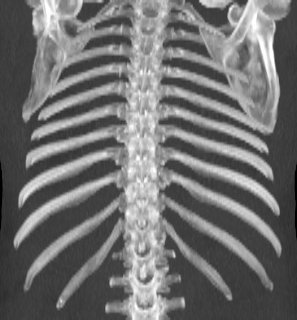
CT, coronal projection of the back half of the rib cage (maximum intensity).
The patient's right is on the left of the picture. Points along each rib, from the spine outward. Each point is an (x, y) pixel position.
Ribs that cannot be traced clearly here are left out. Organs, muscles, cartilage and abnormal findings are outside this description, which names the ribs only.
Right 1st rib: (124, 2)
Left 1st rib: (182, 8)
Right 2nd rib: (122, 13)
Left 2nd rib: (180, 17) (219, 31)
Right 3rd rib: (119, 29) (98, 33)
Left 3rd rib: (177, 34) (198, 38)
Right 4th rib: (118, 49) (97, 51) (75, 60)
Left 4th rib: (176, 51) (196, 57) (216, 67)
Right 5th rib: (116, 68) (95, 72) (74, 79)
Left 5th rib: (174, 71) (195, 78) (215, 85)
Right 6th rib: (115, 87) (94, 93) (72, 100)
Left 6th rib: (173, 90) (193, 98) (214, 105)
Right 7th rib: (114, 108) (93, 114) (71, 121)
Left 7th rib: (172, 110) (192, 117) (213, 124)
Right 8th rib: (113, 131) (92, 136) (71, 143)
Left 8th rib: (171, 130) (192, 138) (212, 145)
Right 9th rib: (112, 153) (91, 158) (71, 168)
Left 9th rib: (171, 153) (192, 162) (213, 171)
Right 10th rib: (113, 177) (92, 187) (72, 198)
Left 10th rib: (171, 176) (192, 188) (213, 198)
Right 11th rib: (113, 206) (93, 223) (73, 235)
Left 11th rib: (172, 205) (193, 220) (214, 231)
Right 12th rib: (114, 234) (95, 261) (75, 281)
Left 12th rib: (172, 233) (195, 258) (217, 279)